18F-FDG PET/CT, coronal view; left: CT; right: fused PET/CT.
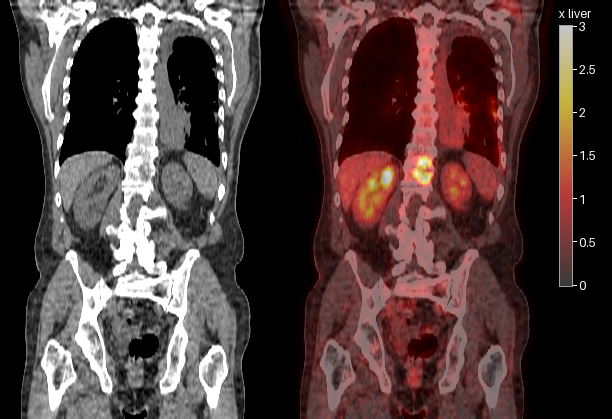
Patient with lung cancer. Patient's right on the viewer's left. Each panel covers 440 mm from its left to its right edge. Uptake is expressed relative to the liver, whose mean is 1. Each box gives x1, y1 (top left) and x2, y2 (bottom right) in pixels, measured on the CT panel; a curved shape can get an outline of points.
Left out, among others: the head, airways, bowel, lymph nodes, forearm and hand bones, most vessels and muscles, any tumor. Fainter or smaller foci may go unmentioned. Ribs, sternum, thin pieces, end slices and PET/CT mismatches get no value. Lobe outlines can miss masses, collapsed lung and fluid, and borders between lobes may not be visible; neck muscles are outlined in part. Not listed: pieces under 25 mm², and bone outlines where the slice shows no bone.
The plane lies in the back part of the trunk.
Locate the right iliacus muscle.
At x1=79 y1=263 x2=96 y2=287.
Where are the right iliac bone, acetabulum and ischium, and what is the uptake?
Outline 69,250 73,250 75,253 77,268 85,287 90,288 91,291 92,288 96,287 98,281 99,299 102,305 101,309 96,313 96,324 104,347 104,365 111,381 110,393 105,393 102,390 99,375 91,368 88,356 85,355 76,340 83,309 83,294 77,275 73,271 69,260 66,259; about 0.4 x liver.
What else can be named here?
Left psoas muscle: x1=154 y1=197 x2=158 y2=202
Left femur: x1=199 y1=347 x2=226 y2=412; about 0.1 x liver
Left gluteus minimus: x1=194 y1=328 x2=204 y2=340
Right psoas muscle: x1=102 y1=188 x2=120 y2=230; about 0.4 x liver
Right femur: x1=42 y1=341 x2=75 y2=412; about 0.2 x liver
Aorta: x1=155 y1=63 x2=182 y2=143; about 0.8 x liver
Liver: x1=60 y1=150 x2=112 y2=212; mean uptake on this slice 1.0 times the whole liver's mean
Right gluteus minimus: outline 75,288 79,291 81,300 76,330 71,337 61,337 60,340 56,340 69,321
Left ribs: outline 171,13 182,13 182,15 186,16 187,19 189,16 190,19 199,19 204,30 202,27 198,27 197,24 192,24 191,21 187,21 186,18 179,18 178,21 170,21 168,16 170,16 and x1=158 y1=28 x2=161 y2=33 and x1=212 y1=41 x2=218 y2=49 and x1=216 y1=56 x2=222 y2=65 and x1=218 y1=72 x2=223 y2=80 and x1=219 y1=91 x2=224 y2=102 and x1=219 y1=106 x2=223 y2=121 and x1=219 y1=128 x2=223 y2=140 and x1=222 y1=153 x2=226 y2=168 and x1=219 y1=188 x2=224 y2=199 and x1=211 y1=216 x2=213 y2=224
Left kidney: x1=162 y1=163 x2=191 y2=208
Left clavicle: x1=195 y1=0 x2=214 y2=8
Left iliac bone and ischium: outline 189,250 198,250 199,255 196,256 192,263 186,285 186,312 182,319 187,335 187,343 183,353 184,362 180,369 179,380 173,390 169,390 168,393 161,393 159,381 164,377 167,368 167,350 179,321 179,316 175,312 167,312 167,306 170,300 173,299 174,278 172,272 177,272 181,268; about 0.4 x liver
Right paraspinal muscles: x1=128 y1=0 x2=139 y2=5
Spleen: x1=183 y1=153 x2=217 y2=199; about 0.8 x liver
Right scapula: x1=48 y1=6 x2=85 y2=49 and x1=42 y1=66 x2=52 y2=121; about 0.4 x liver
Upper lobe of the right lung: x1=71 y1=19 x2=137 y2=77; about 0.3 x liver
Left scapula: outline 207,6 212,9 213,13 218,13 219,9 228,9 229,13 230,40 235,69 235,90 232,94 234,99 231,100 229,105 227,100 233,90 230,41 221,27 208,24 204,18 204,9; about 0.4 x liver
Right clavicle: x1=74 y1=3 x2=95 y2=12 and x1=67 y1=0 x2=70 y2=5
Vertebrae (parts of 17 levels): x1=135 y1=3 x2=158 y2=12 and x1=131 y1=13 x2=143 y2=21 and x1=154 y1=13 x2=168 y2=27 and x1=140 y1=28 x2=157 y2=43 and x1=140 y1=44 x2=156 y2=58 and x1=139 y1=59 x2=154 y2=71 and x1=143 y1=72 x2=150 y2=80 and x1=140 y1=84 x2=153 y2=99 and x1=137 y1=100 x2=156 y2=115 and x1=136 y1=113 x2=157 y2=130 and x1=131 y1=131 x2=156 y2=149 and x1=126 y1=150 x2=156 y2=168 and x1=122 y1=169 x2=153 y2=187 and x1=122 y1=188 x2=148 y2=205 and x1=121 y1=206 x2=126 y2=221 and outline 142,206 146,206 147,209 157,209 160,206 161,209 165,209 165,215 144,218 142,234 139,234 138,237 137,219 and x1=107 y1=222 x2=146 y2=249 and x1=145 y1=222 x2=150 y2=234 and x1=111 y1=241 x2=134 y2=259 and x1=137 y1=241 x2=153 y2=262 and x1=143 y1=256 x2=166 y2=274 and x1=113 y1=263 x2=125 y2=274 and x1=124 y1=272 x2=142 y2=280 and x1=119 y1=278 x2=122 y2=280; about 0.8 x liver away from the focus
Right kidney: x1=73 y1=166 x2=118 y2=227; about 1.6 x liver
Left paraspinal muscles: x1=154 y1=228 x2=166 y2=243 and x1=155 y1=0 x2=167 y2=8
Right gluteus medius: x1=39 y1=260 x2=73 y2=343; about 0.3 x liver
Right humerus: x1=39 y1=0 x2=64 y2=24; about 0.3 x liver
Lower lobe of the right lung: x1=59 y1=59 x2=138 y2=165; about 0.3 x liver
Sacrum: x1=116 y1=275 x2=172 y2=309 and x1=100 y1=281 x2=110 y2=302; about 0.7 x liver
Left gluteus medius: x1=189 y1=260 x2=233 y2=343; about 0.3 x liver
Upper lobe of the left lung: x1=172 y1=38 x2=214 y2=68
Right ribs: x1=121 y1=9 x2=128 y2=18 and x1=87 y1=19 x2=97 y2=30 and x1=136 y1=28 x2=139 y2=33 and x1=73 y1=41 x2=79 y2=49 and x1=67 y1=59 x2=71 y2=68 and x1=64 y1=78 x2=68 y2=87 and x1=63 y1=94 x2=68 y2=105 and x1=64 y1=113 x2=68 y2=124 and x1=57 y1=134 x2=62 y2=149 and x1=55 y1=163 x2=58 y2=177 and x1=56 y1=194 x2=59 y2=205 and x1=60 y1=219 x2=62 y2=224
Increased uptake in or close to the right kidney lies at x1=91 y1=181 x2=96 y2=190 and x1=102 y1=169 x2=112 y2=187; highest among them: peak above the display maximum of 3 x liver.
A focus of increased uptake lies at the edge of the spine, at x1=135 y1=156 x2=151 y2=183; peak above the display maximum of 3 x liver. Focal uptake in the chest, left of the midline, next to a left rib, at x1=214 y1=109 x2=216 y2=115: up to 1.5 x liver.